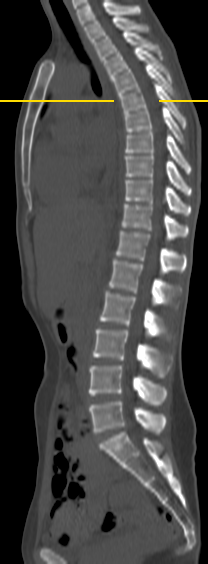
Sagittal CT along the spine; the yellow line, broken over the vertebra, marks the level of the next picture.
The slice is at T6.
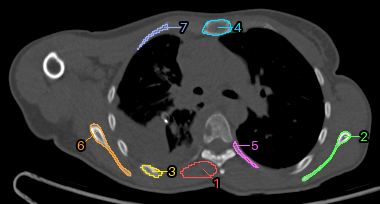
Transverse CT slice, bone window.
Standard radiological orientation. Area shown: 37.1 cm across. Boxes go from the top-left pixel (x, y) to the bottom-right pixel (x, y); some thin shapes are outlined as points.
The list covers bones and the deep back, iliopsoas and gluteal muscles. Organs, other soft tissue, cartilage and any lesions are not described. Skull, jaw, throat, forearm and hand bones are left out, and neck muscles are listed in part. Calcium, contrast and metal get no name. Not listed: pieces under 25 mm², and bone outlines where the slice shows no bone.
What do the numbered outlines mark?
1: right paraspinal muscles
2: left scapula
3: right rib 6
4: sternum
5: left rib 7
6: right scapula
7: right rib 2
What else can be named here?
T6: (203, 113) to (232, 143) and (201, 152) to (234, 165)
Left rib 2: (265, 24) to (275, 30)
Left rib 3: (314, 68) to (322, 84)
Left rib 4: (325, 102) to (330, 116)
Left rib 5: (319, 128) to (325, 144)
Left rib 6: (291, 156) to (312, 173)
Right rib 3: (108, 87) to (114, 103)
Right rib 4: (109, 114) to (114, 130)
Right rib 5: (119, 141) to (127, 155)
Right humerus: (43, 51) to (64, 79)
Left paraspinal muscles: (226, 159) to (251, 180)